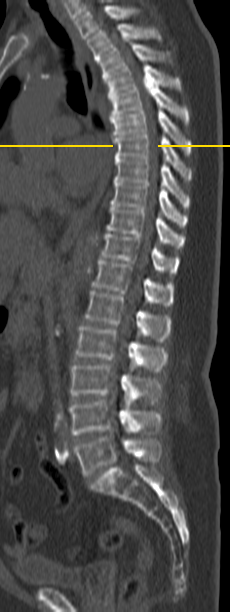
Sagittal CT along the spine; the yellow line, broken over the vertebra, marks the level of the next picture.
The line crosses the T7 vertebral body.
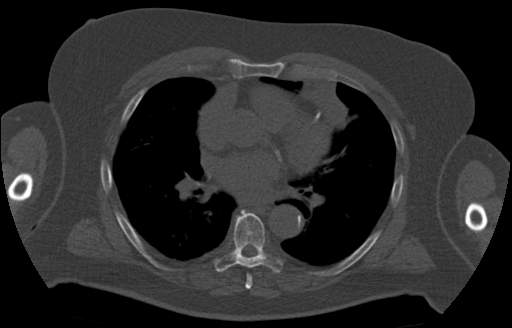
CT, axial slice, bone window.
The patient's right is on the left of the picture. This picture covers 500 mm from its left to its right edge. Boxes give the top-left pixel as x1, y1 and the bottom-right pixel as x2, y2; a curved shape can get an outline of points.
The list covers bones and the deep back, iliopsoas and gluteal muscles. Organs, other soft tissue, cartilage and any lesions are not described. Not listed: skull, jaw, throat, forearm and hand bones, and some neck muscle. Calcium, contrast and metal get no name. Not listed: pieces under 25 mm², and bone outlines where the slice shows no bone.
The part of T6 is at x1=246 y1=273 x2=251 y2=288. The T7 vertebra is at x1=215 y1=211 x2=282 y2=271. The left 4th rib is at x1=340 y1=74 x2=366 y2=90. Left 5th rib at x1=391 y1=123 x2=404 y2=154. The left 6th rib is at x1=391 y1=175 x2=402 y2=206. Left 7th rib: outline 377,232 379,234 371,247 344,270 322,276 309,273 334,268. The right 5th rib is at x1=121 y1=89 x2=145 y2=122. Right 6th rib: x1=101 y1=160 x2=111 y2=194. The right 7th rib is at outline 117,212 130,224 146,254 158,264 162,264 164,268 171,270 157,267 135,247 121,228. Sternum at x1=241 y1=62 x2=280 y2=76. Left humerus: x1=465 y1=202 x2=487 y2=232. Right humerus: x1=7 y1=173 x2=32 y2=203. Left deep back muscles: x1=254 y1=269 x2=300 y2=293. Right deep back muscles: x1=195 y1=268 x2=242 y2=290.